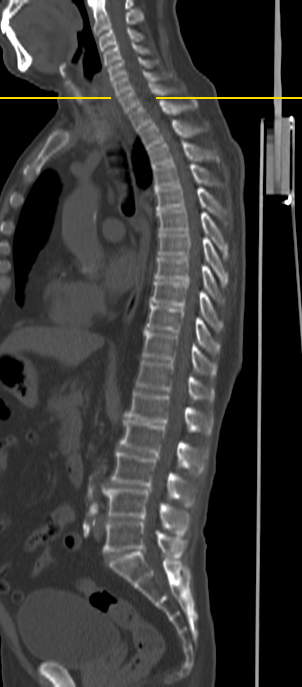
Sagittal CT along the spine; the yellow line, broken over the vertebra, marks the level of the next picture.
Level: C7.
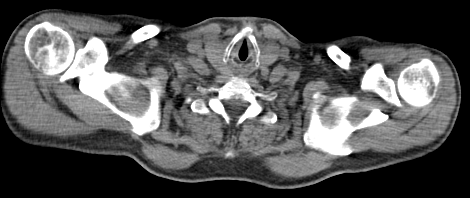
Transverse CT slice, soft-tissue window.
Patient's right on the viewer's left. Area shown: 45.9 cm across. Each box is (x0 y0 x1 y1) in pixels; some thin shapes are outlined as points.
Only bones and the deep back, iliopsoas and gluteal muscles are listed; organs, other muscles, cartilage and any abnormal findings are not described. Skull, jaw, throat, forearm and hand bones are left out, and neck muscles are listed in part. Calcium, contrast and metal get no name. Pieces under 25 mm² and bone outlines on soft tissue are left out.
| Structure | Location |
|---|---|
| C7 | outline 228,83 245,83 255,93 268,95 274,92 276,97 266,100 255,96 260,111 237,123 252,105 250,100 218,97 216,89 207,92 197,89 219,89 and (209 103 228 122) |
| part of T1 | (192 100 208 112) and (263 112 276 122) and (209 100 222 105) |
| left clavicle | (327 45 350 69) |
| right clavicle | (131 25 159 42) |
| left humerus | (397 59 439 107) |
| right humerus | (25 22 75 74) |
| left scapula | (310 97 387 154) and (361 63 400 106) |
| right scapula | outline 92,37 105,47 103,70 134,81 130,83 131,86 134,84 130,87 131,97 126,98 128,102 115,99 115,96 122,97 115,90 115,94 111,89 111,93 104,91 117,107 142,114 150,105 150,89 156,93 156,110 150,130 139,133 131,129 115,113 107,111 109,108 101,107 102,103 82,92 76,78 60,80 76,51 84,48 |
| left paraspinal muscles | (238 120 271 151) |
| right paraspinal muscles | (191 115 222 146) |